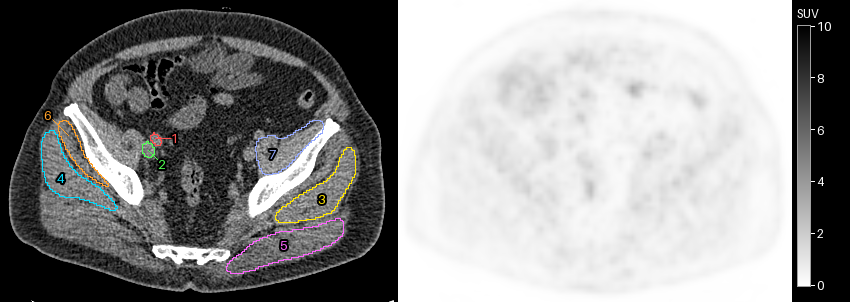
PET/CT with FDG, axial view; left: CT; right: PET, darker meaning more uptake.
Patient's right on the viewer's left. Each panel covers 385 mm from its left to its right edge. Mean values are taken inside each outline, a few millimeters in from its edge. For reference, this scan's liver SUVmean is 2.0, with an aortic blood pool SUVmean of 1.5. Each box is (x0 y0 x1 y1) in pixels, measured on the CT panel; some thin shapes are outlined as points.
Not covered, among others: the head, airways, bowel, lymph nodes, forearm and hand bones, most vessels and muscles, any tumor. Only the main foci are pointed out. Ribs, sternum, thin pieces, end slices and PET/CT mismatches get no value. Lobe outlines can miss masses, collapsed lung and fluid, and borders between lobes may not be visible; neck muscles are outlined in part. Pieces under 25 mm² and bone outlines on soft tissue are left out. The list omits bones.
Pelvic level.
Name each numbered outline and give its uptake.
1: right external iliac artery
2: right iliac vein
3: left gluteus medius, SUVmean 0.8
4: right gluteus medius, SUVmean 0.7
5: left gluteus maximus, SUVmean 0.6
6: right gluteus minimus, SUVmean 0.7
7: left iliopsoas, SUVmean 0.8
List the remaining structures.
Left external iliac artery: (255 130 263 139)
Left external iliac vein: (242 146 255 160)
Right gluteus maximus: (41 192 152 268); SUVmean 0.6
Left gluteus minimus: outline 333,134 342,137 343,146 326,176 314,185 290,194 290,189 315,169 321,147; SUVmean 0.7
Right iliopsoas: (87 112 141 165); SUVmean 0.8